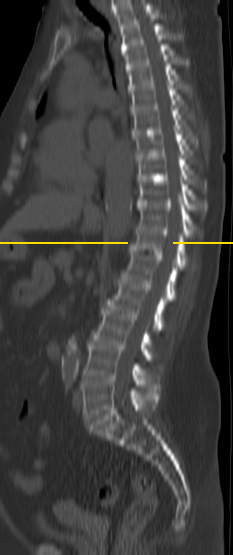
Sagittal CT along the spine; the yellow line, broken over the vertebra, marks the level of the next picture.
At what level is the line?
The line crosses the T12 vertebral body.
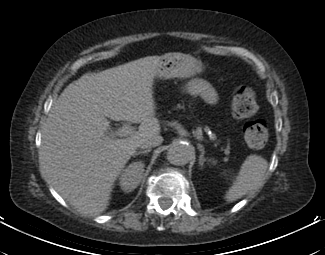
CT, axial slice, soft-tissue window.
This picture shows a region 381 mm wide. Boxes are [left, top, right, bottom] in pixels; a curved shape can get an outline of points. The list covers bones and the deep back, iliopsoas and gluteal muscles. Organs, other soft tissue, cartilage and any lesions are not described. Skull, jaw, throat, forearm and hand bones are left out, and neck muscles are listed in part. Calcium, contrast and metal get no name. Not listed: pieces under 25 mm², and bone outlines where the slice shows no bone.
On this slice:
T12: [147, 173, 184, 218]
Left paraspinal muscles: [167, 216, 216, 233]
Right paraspinal muscles: [115, 212, 155, 229]
Right ribs: [44, 97, 51, 111] and [36, 132, 39, 146] and [50, 188, 65, 206] and [94, 216, 109, 222]
Left ribs: [270, 93, 277, 105] and [276, 120, 281, 130] and [270, 155, 277, 170] and [178, 197, 196, 214] and [231, 200, 246, 211]